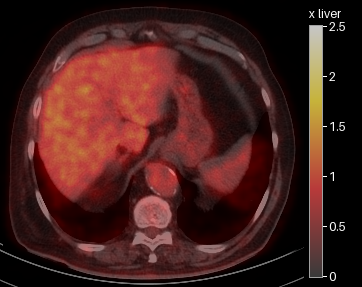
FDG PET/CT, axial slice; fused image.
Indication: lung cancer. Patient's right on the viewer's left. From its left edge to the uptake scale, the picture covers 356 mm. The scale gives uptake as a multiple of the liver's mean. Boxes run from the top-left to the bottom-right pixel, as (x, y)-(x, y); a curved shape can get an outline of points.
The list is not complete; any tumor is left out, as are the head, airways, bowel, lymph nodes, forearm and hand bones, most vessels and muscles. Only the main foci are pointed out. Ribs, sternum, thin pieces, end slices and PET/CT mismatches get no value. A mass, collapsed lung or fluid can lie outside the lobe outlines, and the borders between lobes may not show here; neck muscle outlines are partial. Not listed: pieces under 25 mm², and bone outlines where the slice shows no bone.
Lower chest and upper abdomen.
The right adrenal gland is at (112, 154)-(128, 174). Liver (39, 46)-(175, 194): here 1.0 times the whole liver's mean. The left lower lobe is at outline (264, 118) (269, 123) (272, 150) (269, 176) (260, 203) (247, 223) (233, 236) (216, 242) (194, 240) (179, 224) (177, 211) (186, 200) (179, 177) (194, 186) (190, 195) (190, 203) (194, 208) (200, 213) (213, 213) (244, 181) (252, 162) (255, 136), mean uptake 0.2 times the liver's. Right lower lobe outline (35, 150) (52, 186) (68, 202) (85, 213) (108, 213) (120, 204) (128, 192) (128, 215) (124, 227) (116, 235) (102, 241) (83, 240) (65, 231) (49, 212) (40, 191) (35, 171): mean uptake 0.2 times the liver's. Left upper lobe: (263, 114)-(267, 119). Spleen (198, 134)-(249, 191): mean uptake 0.5 times the liver's. The stomach is at (163, 67)-(212, 165), mean uptake 0.6 times the liver's. Aorta, (145, 164)-(178, 196), mean uptake 0.8 times the liver's. The inferior vena cava is at (121, 141)-(134, 150). Left deep back muscles (158, 247)-(199, 264): mean uptake 0.3 times the liver's. Right deep back muscles, (103, 246)-(146, 263), mean uptake 0.3 times the liver's. The vertebrae (parts of two levels) are at (134, 197)-(170, 227) and (132, 234)-(171, 249) and (149, 253)-(155, 261), mean uptake 0.5 times the liver's. Right ribs: (53, 57)-(63, 71) and (34, 97)-(40, 118) and (29, 140)-(33, 159) and (36, 192)-(49, 220) and (78, 244)-(105, 250). The left ribs are at (262, 89)-(269, 106) and (272, 132)-(277, 150) and (253, 190)-(268, 221) and (196, 245)-(225, 252).